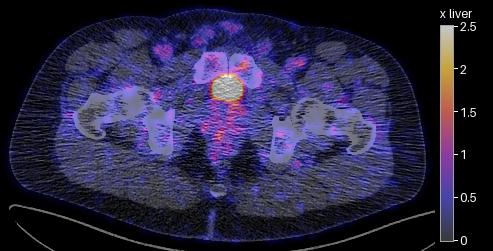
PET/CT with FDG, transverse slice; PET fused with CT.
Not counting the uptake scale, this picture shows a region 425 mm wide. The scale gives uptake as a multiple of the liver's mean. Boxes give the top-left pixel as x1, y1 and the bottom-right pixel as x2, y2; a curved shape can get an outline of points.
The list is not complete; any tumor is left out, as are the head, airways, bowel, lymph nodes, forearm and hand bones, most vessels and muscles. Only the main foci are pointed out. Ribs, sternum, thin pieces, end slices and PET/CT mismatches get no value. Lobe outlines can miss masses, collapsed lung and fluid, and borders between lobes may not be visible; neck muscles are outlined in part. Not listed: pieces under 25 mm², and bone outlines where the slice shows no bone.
The slice passes through the pelvis.
Anatomy and uptake:
Left femoral artery: x1=299 y1=57 x2=304 y2=66
Right femoral artery: x1=154 y1=45 x2=161 y2=53
Left femoral vein: x1=285 y1=57 x2=298 y2=72
Right femoral vein: x1=160 y1=47 x2=172 y2=58
Left gluteus maximus: x1=237 y1=151 x2=389 y2=215; mean uptake 0.2 times the liver's
Right gluteus maximus: x1=60 y1=137 x2=195 y2=207; mean uptake 0.2 times the liver's
Left iliopsoas: x1=303 y1=63 x2=342 y2=101; mean uptake 0.3 times the liver's
Right iliopsoas: x1=114 y1=50 x2=152 y2=78; mean uptake 0.2 times the liver's
Left acetabulum and ischium: x1=270 y1=116 x2=307 y2=164; mean uptake 0.5 times the liver's
Left pubic bone: x1=230 y1=54 x2=261 y2=89; mean uptake 0.8 times the liver's
Right ischium: x1=143 y1=108 x2=175 y2=155; mean uptake 0.5 times the liver's
Right pubic bone: x1=193 y1=51 x2=227 y2=82; mean uptake 0.7 times the liver's
Coccyx or lowest sacrum: x1=211 y1=184 x2=225 y2=196
Left femur: x1=291 y1=97 x2=375 y2=154; mean uptake 0.2 times the liver's
Right femur: x1=73 y1=86 x2=156 y2=139; mean uptake 0.2 times the liver's
There is also increased uptake at x1=212 y1=75 x2=242 y2=100 (peak over 2.5 x liver, where the scale ends).